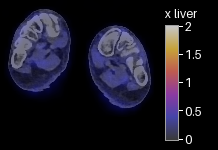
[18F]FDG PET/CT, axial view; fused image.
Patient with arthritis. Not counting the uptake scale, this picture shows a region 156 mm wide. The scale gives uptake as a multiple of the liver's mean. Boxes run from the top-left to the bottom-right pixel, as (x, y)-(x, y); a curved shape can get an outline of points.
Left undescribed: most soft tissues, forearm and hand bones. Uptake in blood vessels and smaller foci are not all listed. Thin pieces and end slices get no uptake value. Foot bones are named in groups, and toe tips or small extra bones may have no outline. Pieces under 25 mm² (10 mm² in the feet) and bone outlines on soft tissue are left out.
Ankle or foot level.
Anatomy and uptake:
- Left tarsal and metatarsal bones: (98, 28)-(148, 85); mean uptake 0.1 times the liver's
- Right tarsal and metatarsal bones: (12, 12)-(60, 67); mean uptake 0.1 times the liver's